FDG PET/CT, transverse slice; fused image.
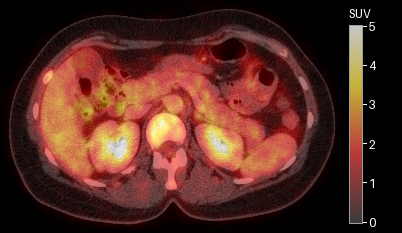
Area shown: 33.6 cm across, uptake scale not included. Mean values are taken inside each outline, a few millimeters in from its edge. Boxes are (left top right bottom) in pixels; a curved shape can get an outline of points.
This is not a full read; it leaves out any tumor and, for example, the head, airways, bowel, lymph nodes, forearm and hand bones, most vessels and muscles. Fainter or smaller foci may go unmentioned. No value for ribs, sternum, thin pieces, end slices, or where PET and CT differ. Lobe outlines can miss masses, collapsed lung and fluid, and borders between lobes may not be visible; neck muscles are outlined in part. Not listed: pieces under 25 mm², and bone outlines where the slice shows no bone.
The slice passes through the abdomen.
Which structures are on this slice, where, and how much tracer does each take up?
On this slice:
- Left adrenal: (194 110 207 120)
- Gallbladder: (71 49 104 80); mean SUV 1.9
- Left kidney: (194 124 242 169); mean SUV 3.3
- Right kidney: (89 121 139 172); mean SUV 3.2
- Liver: (40 58 93 177); mean SUV 2.6
- Pancreas: outline 165,70 191,70 204,76 219,90 218,103 227,106 240,118 261,124 264,135 252,145 236,129 212,122 206,117 205,104 187,80 171,80 165,84 167,91 154,99 135,99 129,81; mean SUV 2.2
- Spleen: (240 133 296 177); mean SUV 2.2
- Stomach with its contents: (157 55 213 72); mean SUV 1.5
- Aorta: (165 95 184 112); mean SUV 2.4
- IVC: (126 103 150 119); mean SUV 2.1
- Portal or splenic vein: (177 81 204 112)
- Left paraspinal muscles: (178 161 230 200); mean SUV 0.9
- Right paraspinal muscles: (109 170 164 205); mean SUV 0.8
- Vertebrae (parts of two levels): (146 113 185 145) and (177 149 185 165) and (154 153 161 166) and (157 155 181 188); mean SUV 3.6
- Right ribs: (43 72 51 83) and (34 104 37 117) and (46 150 56 165) and (123 167 134 172) and (85 180 105 186)
- Left ribs: (300 76 307 89) and (308 112 311 126) and (282 156 294 169) and (234 180 251 183)
Increased uptake in or close to the left kidney lies at (210 132 227 153); peak above the display maximum of SUV 5. Increased uptake in or close to the right kidney lies at (106 136 126 158); peak above the display maximum of SUV 5.